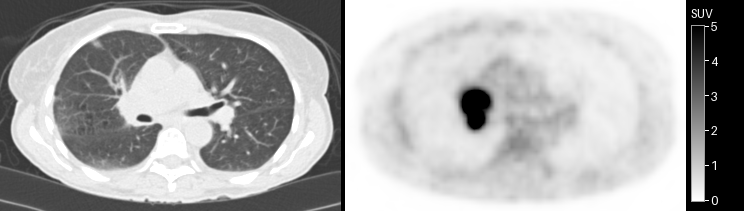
FDG PET/CT, axial view (lung window); CT on the left, PET in inverted gray scale on the right.
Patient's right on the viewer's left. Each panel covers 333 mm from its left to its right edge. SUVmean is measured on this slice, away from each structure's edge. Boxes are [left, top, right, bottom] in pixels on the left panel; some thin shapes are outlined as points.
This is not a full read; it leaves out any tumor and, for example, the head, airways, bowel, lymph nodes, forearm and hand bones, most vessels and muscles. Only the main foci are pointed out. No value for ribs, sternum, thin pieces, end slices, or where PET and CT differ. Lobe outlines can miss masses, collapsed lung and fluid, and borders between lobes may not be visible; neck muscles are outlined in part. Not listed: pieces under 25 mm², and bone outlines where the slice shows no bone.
The slice passes through the chest.
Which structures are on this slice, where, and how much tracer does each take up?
Left lower lobe, [199, 108, 293, 172], SUVmean 0.5. Right lower lobe [60, 123, 161, 168]: SUVmean 0.6. Left upper lobe, [160, 34, 293, 115], SUVmean 0.4. Right upper lobe [53, 30, 162, 139]: SUVmean 0.6. Aorta, [142, 57, 172, 85] and [185, 119, 212, 145], SUVmean 1.4. The pulmonary artery is at [130, 65, 198, 113] and [219, 108, 232, 122], SUVmean 1.3. Left deep back muscles, [177, 177, 215, 193], SUVmean 0.9. Right deep back muscles [133, 174, 166, 192]: SUVmean 0.9. The left scapula is at [271, 132, 313, 172]. The right scapula is at [30, 128, 70, 169]. The sternum is at [152, 23, 182, 32]. Vertebrae (parts of two levels), [157, 130, 186, 156] and [150, 165, 193, 181] and [168, 183, 175, 190], SUVmean 2.1. Right ribs: [70, 33, 99, 55] and [45, 86, 52, 105] and [46, 117, 52, 133] and [57, 142, 67, 158] and [83, 168, 109, 179]. The left ribs are at [239, 34, 270, 49] and [293, 82, 299, 101] and [291, 116, 298, 132] and [274, 145, 284, 161] and [231, 173, 256, 182].
A focus of increased uptake lies in the right lung field, in or next to the right upper lobe, at [114, 86, 145, 130]; peak above SUV 5, the top of the scale.